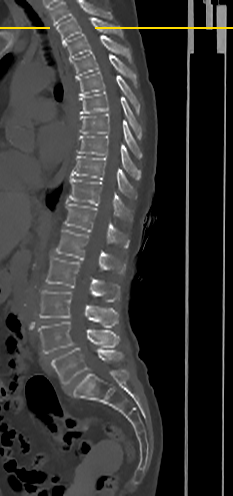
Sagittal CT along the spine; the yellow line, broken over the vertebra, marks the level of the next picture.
The slice is at T3.
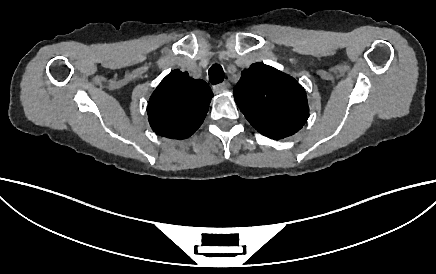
Transverse CT slice, soft-tissue window.
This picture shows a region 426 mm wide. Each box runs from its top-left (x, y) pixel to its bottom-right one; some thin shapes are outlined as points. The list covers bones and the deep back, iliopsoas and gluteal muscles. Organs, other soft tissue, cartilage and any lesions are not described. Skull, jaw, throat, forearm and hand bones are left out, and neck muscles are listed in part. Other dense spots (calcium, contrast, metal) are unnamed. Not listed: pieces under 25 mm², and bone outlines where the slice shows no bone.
T3 vertebra at (211, 93) to (238, 119) and (209, 129) to (242, 158). Part of T4: (233, 126) to (242, 131) and (245, 138) to (253, 143). Left 1st rib at (264, 58) to (283, 69). Left 2nd rib at (299, 76) to (311, 90). The left 3rd rib is at (309, 113) to (315, 127). The left 4th rib is at (251, 133) to (294, 149). Right 1st rib: (152, 67) to (171, 86). The right 2nd rib is at (139, 98) to (146, 113). The right 3rd rib is at (145, 130) to (157, 141). The left clavicle is at (236, 32) to (265, 54). Right clavicle: (171, 34) to (198, 56). Left humerus: (365, 40) to (394, 74). The right humerus is at (45, 55) to (73, 85). The left scapula is at outline (362, 75) (370, 81) (364, 102) (350, 107) (338, 134) (299, 160) (300, 153) (307, 152) (339, 128) (352, 90). Right scapula at outline (76, 95) (86, 96) (93, 101) (104, 125) (120, 138) (135, 144) (142, 152) (153, 156) (153, 163) (148, 162) (135, 146) (113, 137) (95, 114) (80, 111). The left deep back muscles are at (232, 136) to (254, 155). Right deep back muscles at (195, 136) to (221, 157).